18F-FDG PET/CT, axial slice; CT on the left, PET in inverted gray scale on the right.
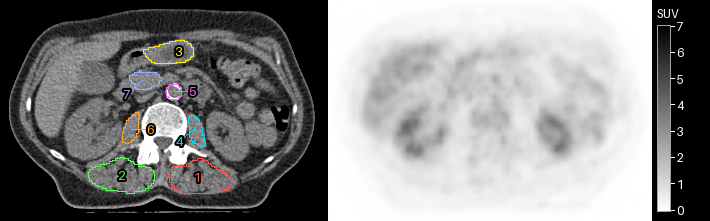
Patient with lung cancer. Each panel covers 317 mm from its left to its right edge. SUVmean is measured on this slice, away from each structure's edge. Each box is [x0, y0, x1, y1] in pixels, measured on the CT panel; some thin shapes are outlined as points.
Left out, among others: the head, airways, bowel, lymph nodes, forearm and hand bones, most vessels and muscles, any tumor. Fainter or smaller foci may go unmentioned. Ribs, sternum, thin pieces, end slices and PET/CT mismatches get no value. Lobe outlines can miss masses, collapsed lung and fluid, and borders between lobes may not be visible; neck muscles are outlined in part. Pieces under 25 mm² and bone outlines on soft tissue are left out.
The slice passes through the abdomen.
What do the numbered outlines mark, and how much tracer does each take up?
1: left deep back muscles, SUVmean 0.6
2: right deep back muscles, SUVmean 0.7
3: stomach, SUVmean 1.6
4: left psoas, SUVmean 0.8
5: aorta
6: right psoas, SUVmean 0.8
7: pancreas, SUVmean 1.6
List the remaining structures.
Gallbladder: [80, 61, 113, 89]; SUVmean 1.7
Left kidney: [206, 112, 248, 160]; SUVmean 2.8
Right kidney: [65, 98, 121, 159]; SUVmean 2.8
Liver: outline 103,41 118,41 118,51 107,59 82,61 79,66 81,83 71,94 59,131 54,136 46,136 38,128 34,109 35,95 46,72 71,47; SUVmean 2.1
Inferior vena cava: [139, 94, 148, 100]
Vertebrae (parts of two levels): [137, 103, 205, 163] and [148, 150, 158, 162] and [171, 154, 178, 163]; SUVmean 1.7
Right ribs: [26, 98, 30, 108] and [51, 149, 64, 159]
On PET there is increased uptake at [76, 124, 81, 129], in or next to the right kidney (peak SUV 4.3 in this picture).